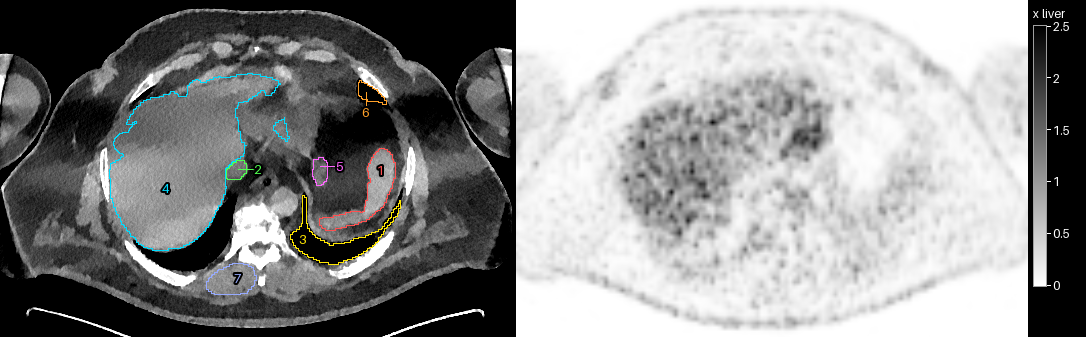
PET/CT with FDG, axial view; left: CT; right: PET, darker meaning more uptake.
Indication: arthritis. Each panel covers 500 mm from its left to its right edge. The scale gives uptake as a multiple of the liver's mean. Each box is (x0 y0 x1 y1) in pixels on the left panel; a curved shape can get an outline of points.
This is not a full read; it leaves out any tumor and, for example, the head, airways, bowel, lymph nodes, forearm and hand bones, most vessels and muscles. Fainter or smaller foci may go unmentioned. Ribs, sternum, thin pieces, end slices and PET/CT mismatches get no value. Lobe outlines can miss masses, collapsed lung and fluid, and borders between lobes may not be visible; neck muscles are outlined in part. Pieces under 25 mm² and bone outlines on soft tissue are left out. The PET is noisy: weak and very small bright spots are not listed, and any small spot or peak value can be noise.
Lower chest and upper abdomen.
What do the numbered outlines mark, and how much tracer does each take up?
1: spleen
2: IVC, about 0.4 x liver
3: lower lobe of the left lung, about 0.3 x liver
4: liver, mean uptake on this slice 1.0 times the whole liver's mean
5: stomach with its contents
6: upper lobe of the left lung
7: right paraspinal muscles, about 0.2 x liver
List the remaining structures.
Lower lobe of the right lung: outline 230,197 234,197 235,202 228,241 205,267 170,270 156,264 141,250 169,254 191,248 209,231 219,209; about 0.3 x liver
Right ventricle: (249 115 268 134)
Aorta: (272 186 297 216); about 0.8 x liver
Left paraspinal muscles: (266 263 317 294); about 0.3 x liver
Vertebrae (parts of three levels): (241 206 272 228) and (264 234 274 242) and (265 245 277 254) and (239 246 251 254) and (239 255 280 270) and (259 278 263 285)
Right ribs: (131 77 153 100) and (100 147 106 199) and (225 234 240 260) and outline 124,240 158,267 170,270 172,274 197,277 184,285 175,285 155,276 132,256
Left ribs: (360 70 387 96) and (406 147 414 192) and outline 389,232 393,232 393,237 373,262 347,277 330,273 331,270 339,272 356,263 358,258 367,255 372,247 387,237 and (277 232 295 255)